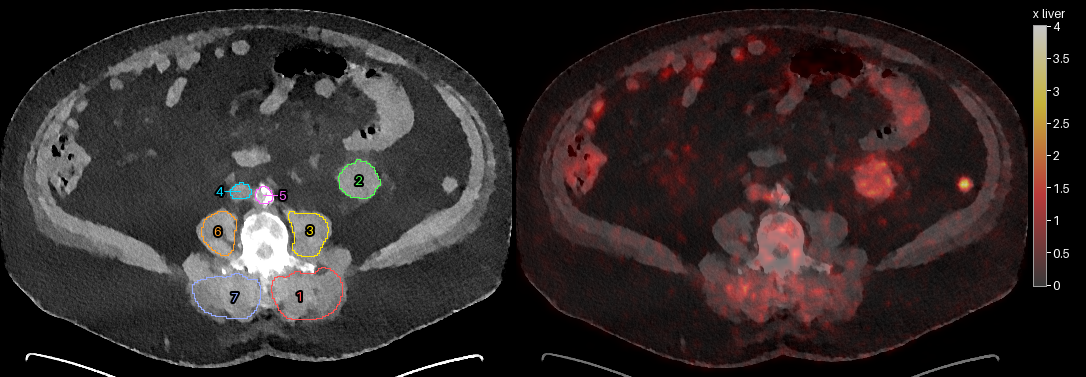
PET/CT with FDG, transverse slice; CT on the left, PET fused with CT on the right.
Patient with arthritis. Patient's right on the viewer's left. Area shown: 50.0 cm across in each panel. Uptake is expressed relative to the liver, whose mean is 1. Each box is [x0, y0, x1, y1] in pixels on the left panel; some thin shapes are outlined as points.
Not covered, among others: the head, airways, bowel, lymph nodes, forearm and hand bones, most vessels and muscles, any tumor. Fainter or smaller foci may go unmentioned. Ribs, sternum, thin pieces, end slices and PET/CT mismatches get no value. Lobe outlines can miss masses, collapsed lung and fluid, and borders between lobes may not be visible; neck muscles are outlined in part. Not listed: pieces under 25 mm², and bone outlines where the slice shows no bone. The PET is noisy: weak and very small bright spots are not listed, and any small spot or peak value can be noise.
Abdomen.
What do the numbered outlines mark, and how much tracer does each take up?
1: left deep back muscles, mean uptake 0.5 times the liver's
2: left kidney, mean uptake 1.3 times the liver's
3: left psoas, mean uptake 0.2 times the liver's
4: inferior vena cava, mean uptake 0.8 times the liver's
5: aorta, mean uptake 0.9 times the liver's
6: right psoas, mean uptake 0.2 times the liver's
7: right deep back muscles, mean uptake 0.7 times the liver's
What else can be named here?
Vertebra: [232, 213, 312, 278]; mean uptake 0.8 times the liver's
There is also increased uptake at [444, 180, 452, 187] (peak uptake 3.5 times the liver's mean), outside the named organs.